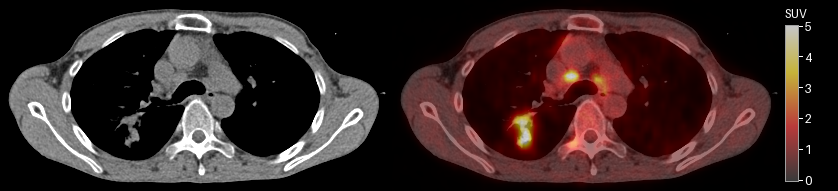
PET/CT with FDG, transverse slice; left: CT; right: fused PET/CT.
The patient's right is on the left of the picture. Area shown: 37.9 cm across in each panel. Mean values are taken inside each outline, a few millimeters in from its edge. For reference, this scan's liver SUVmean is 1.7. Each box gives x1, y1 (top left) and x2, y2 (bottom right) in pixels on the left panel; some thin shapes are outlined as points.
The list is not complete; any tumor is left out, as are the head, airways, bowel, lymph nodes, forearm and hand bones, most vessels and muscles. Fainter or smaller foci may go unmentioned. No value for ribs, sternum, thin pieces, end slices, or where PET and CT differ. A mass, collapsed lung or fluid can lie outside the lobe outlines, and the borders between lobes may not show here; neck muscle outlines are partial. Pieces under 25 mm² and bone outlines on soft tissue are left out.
Thoracic level.
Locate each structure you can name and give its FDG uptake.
Left lower lobe: x1=222 y1=118 x2=296 y2=155. The right lower lobe is at outline 179,117 172,133 155,153 141,159 116,156 125,149 130,152 140,150 142,143 163,134. Left upper lobe, x1=214 y1=32 x2=318 y2=139, SUVmean 0.5, well below the liver. Right upper lobe, x1=71 y1=31 x2=183 y2=154, SUVmean 0.5, well below the liver. The aorta is at x1=168 y1=38 x2=199 y2=68 and x1=211 y1=95 x2=235 y2=117, SUVmean 1.2, below the liver. Pulmonary artery: x1=211 y1=60 x2=238 y2=93. Left deep back muscles x1=205 y1=154 x2=236 y2=174: SUVmean 0.6. Right deep back muscles x1=160 y1=152 x2=195 y2=174: SUVmean 0.6. The left scapula is at outline 354,109 362,112 355,123 341,129 324,147 308,158 289,169 284,169 294,158 309,154 322,146. Right scapula: outline 31,102 37,102 42,106 51,126 71,148 91,159 100,169 96,171 69,150 44,120 31,113 28,106. Sternum: x1=174 y1=14 x2=211 y2=31. Vertebrae (parts of two levels), x1=166 y1=100 x2=233 y2=158 and x1=198 y1=165 x2=204 y2=175, SUVmean 1.6. Right ribs at x1=102 y1=32 x2=123 y2=47 and x1=70 y1=61 x2=81 y2=76 and x1=63 y1=94 x2=70 y2=111 and x1=74 y1=126 x2=96 y2=153. The left ribs are at x1=277 y1=38 x2=296 y2=53 and x1=316 y1=74 x2=324 y2=93 and x1=311 y1=111 x2=323 y2=131 and x1=274 y1=143 x2=303 y2=162.
There is a focus of increased uptake in the chest, right of the midline, next to the aorta (peak above SUV 5, the top of the scale), at x1=171 y1=71 x2=186 y2=82. There is a focus of increased uptake in the right lung field, in or next to the right upper lobe (peak above SUV 5, the top of the scale), at x1=121 y1=114 x2=140 y2=147. There is a focus of increased uptake in the chest, near the midline, next to the pulmonary artery (peak SUV 3.4 in this picture), at x1=202 y1=75 x2=211 y2=84.